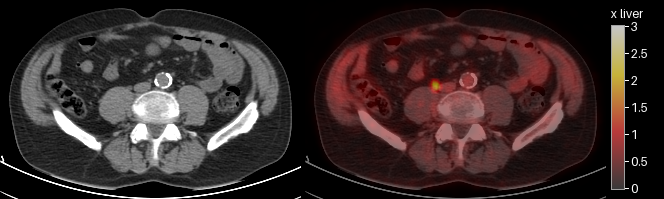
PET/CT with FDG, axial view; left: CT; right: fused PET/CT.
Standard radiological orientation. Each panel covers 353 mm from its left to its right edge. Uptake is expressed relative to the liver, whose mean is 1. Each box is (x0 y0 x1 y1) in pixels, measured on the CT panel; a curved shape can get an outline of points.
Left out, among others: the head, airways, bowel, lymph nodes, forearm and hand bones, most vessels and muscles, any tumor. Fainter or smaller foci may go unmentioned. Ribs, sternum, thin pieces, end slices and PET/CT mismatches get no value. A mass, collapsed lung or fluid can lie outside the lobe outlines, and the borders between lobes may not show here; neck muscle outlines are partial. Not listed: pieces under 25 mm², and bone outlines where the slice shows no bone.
Level of the iliac crests.
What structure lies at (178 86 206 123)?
Left psoas, mean uptake 0.3 times the liver's.
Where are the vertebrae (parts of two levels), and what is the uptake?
At (133 91 178 117) and (131 124 145 142) and (165 124 180 138) and (136 131 146 141) and (163 132 176 139) and (189 132 195 135) and (154 136 161 158); mean uptake 0.6 times the liver's.
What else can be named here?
Left ilium: outline 253,102 256,103 257,116 249,129 230,136 209,150 210,140; mean uptake 0.5 times the liver's
Right deep back muscles: (105 139 149 171); mean uptake 0.4 times the liver's
Aorta: (155 72 170 86)
Left deep back muscles: (161 142 204 172); mean uptake 0.3 times the liver's
Right ilium: outline 55,109 77,128 93,137 100,148 93,149 66,132 55,120
Right psoas: (101 87 132 122); mean uptake 0.4 times the liver's
Inferior vena cava: (134 82 150 91)